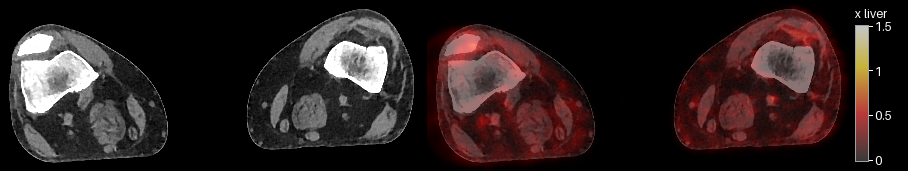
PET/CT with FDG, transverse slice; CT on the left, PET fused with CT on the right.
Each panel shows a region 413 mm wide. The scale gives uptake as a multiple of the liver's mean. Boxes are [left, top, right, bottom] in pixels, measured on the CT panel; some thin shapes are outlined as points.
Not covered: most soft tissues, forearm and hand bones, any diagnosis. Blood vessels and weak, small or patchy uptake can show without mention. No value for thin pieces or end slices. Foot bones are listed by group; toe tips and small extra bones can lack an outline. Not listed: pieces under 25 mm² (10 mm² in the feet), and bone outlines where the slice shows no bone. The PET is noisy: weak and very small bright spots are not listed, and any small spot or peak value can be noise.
Level of the knees.
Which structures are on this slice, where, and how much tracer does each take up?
Outlined structures:
Left femur: [324, 40, 388, 92]; mean uptake 0.1 times the liver's
Right femur: [20, 50, 97, 112]; mean uptake 0.1 times the liver's
Right patella: [17, 32, 53, 55]; mean uptake 0.4 times the liver's